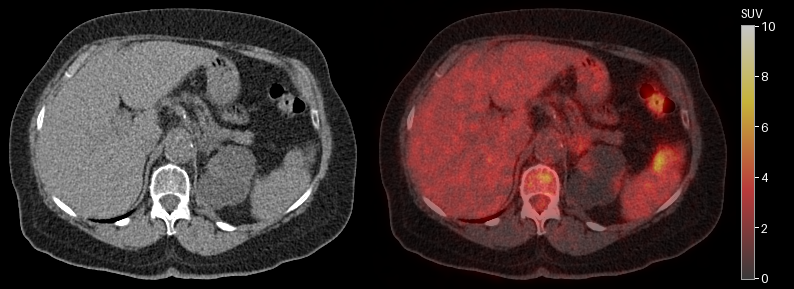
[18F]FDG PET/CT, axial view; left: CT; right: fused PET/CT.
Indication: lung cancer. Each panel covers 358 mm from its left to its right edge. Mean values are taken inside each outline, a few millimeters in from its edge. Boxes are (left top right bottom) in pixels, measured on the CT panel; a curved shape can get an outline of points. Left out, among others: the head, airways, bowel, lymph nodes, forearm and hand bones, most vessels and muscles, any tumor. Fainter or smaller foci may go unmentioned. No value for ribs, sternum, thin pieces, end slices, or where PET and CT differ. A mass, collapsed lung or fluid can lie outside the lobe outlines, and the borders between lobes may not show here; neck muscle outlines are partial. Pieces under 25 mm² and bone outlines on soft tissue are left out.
Abdominal level.
Left adrenal at (200 136 220 156). Left kidney at (206 146 254 204). Liver, (40 42 217 216), mean SUV 2.6. Lower lobe of the right lung at (108 217 120 221). The pancreas is at outline 211,122 218,129 227,129 231,133 248,131 253,134 251,141 248,144 243,144 234,141 227,135 212,133 209,130 and (178 94 208 116). Spleen, (249 168 311 219), mean SUV 2.9, similar to the liver. The stomach with its contents is at (206 56 240 107), mean SUV 2.8, similar to the liver. Aorta, (165 136 193 162), mean SUV 1.8, below the liver. The IVC is at (140 129 160 153), mean SUV 2.4, similar to the liver. Portal or splenic vein: (115 111 130 128). Left paraspinal muscles, (177 217 236 253), mean SUV 0.9. Right paraspinal muscles, (105 217 164 245), mean SUV 0.8. The vertebrae (parts of two levels) are at (149 165 188 218) and (155 209 182 235), mean SUV 3.9. Right ribs at (37 108 43 128) and (54 199 74 216) and (117 219 128 224). Left ribs at (312 111 317 127) and (286 191 310 212) and (217 222 234 230).
There is a focus of increased uptake in the lower chest or upper abdomen, left of the midline (SUV up to 5.2 here), at (279 93 294 111).
There is increased uptake at (282 150 302 173) (SUV up to 6.7 here).